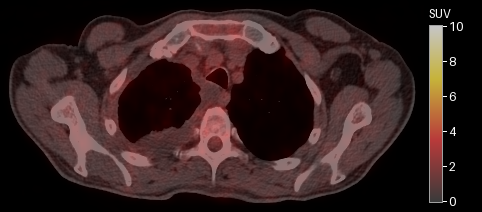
PET/CT with FDG, axial view; PET fused with CT.
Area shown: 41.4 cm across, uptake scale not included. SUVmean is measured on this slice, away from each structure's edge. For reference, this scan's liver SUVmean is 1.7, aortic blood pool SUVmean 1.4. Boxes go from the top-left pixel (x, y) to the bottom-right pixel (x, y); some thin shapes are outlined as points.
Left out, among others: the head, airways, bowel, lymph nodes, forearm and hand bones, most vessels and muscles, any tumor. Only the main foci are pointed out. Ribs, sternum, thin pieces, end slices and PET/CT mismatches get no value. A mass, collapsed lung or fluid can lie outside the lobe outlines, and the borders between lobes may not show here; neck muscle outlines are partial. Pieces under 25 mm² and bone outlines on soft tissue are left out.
Chest.
[{"structure": "left upper lobe", "location": "(227, 50) to (313, 158)", "uptake": "SUVmean 0.4, well below the liver"}, {"structure": "right upper lobe", "location": "(118, 59) to (199, 141)", "uptake": "SUVmean 0.6, well below the liver"}, {"structure": "left deep back muscles", "location": "(220, 159) to (248, 181)", "uptake": "SUVmean 0.9"}, {"structure": "right deep back muscles", "location": "(177, 158) to (210, 180)", "uptake": "SUVmean 0.8"}, {"structure": "left scapula", "location": "outline (358, 102) (369, 107) (371, 120) (352, 134) (339, 158) (337, 168) (343, 178) (332, 183) (330, 167) (325, 164) (296, 189) (297, 177) (306, 170) (312, 171) (315, 168) (311, 165) (315, 168) (320, 165) (318, 161) (313, 163) (312, 158) (324, 156) (338, 142) (344, 121)", "uptake": "SUVmean 1.0"}, {"structure": "right scapula", "location": "outline (63, 96) (74, 99) (89, 132) (126, 168) (129, 184) (116, 162) (105, 153) (90, 152) (87, 155) (85, 175) (75, 170) (77, 156) (69, 139) (70, 129) (51, 115) (53, 105)", "uptake": "SUVmean 1.2"}, {"structure": "sternum", "location": "(190, 20) to (244, 40)"}, {"structure": "vertebrae (parts of two levels)", "location": "(204, 107) to (228, 120) and outline (204, 119) (211, 124) (222, 124) (226, 119) (230, 125) (230, 143) (245, 153) (246, 161) (229, 155) (217, 164) (214, 175) (212, 165) (202, 155) (181, 160) (181, 151) (200, 143)", "uptake": "SUVmean 1.8"}, {"structure": "right ribs", "location": "(156, 21) to (192, 57) and (110, 70) to (125, 93) and (106, 121) to (114, 133) and (121, 151) to (151, 166)"}, {"structure": "left ribs", "location": "(243, 20) to (279, 53) and (306, 76) to (320, 104) and (309, 128) to (319, 143) and (232, 129) to (237, 138) and (272, 158) to (297, 169)"}]